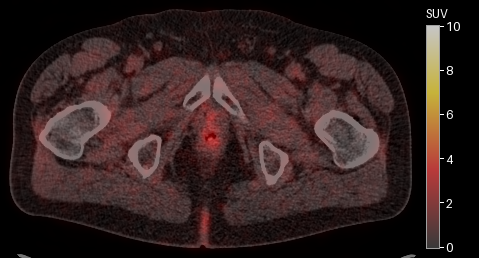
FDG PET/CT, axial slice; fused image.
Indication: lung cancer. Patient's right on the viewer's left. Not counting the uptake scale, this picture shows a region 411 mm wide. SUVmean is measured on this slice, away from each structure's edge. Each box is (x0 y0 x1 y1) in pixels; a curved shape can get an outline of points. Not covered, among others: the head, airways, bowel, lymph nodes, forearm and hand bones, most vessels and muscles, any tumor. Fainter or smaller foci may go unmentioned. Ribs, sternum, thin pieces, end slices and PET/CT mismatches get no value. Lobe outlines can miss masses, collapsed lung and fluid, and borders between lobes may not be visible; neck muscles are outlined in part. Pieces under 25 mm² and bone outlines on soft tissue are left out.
The slice passes through the pelvis.
The left gluteus maximus is at (229 167 385 224), mean SUV 0.6. Right gluteus maximus, (36 157 188 219), mean SUV 0.7. Left iliopsoas muscle, (310 85 335 109), mean SUV 0.9. Right iliopsoas muscle (88 70 118 95): mean SUV 1.0. The left ischium is at (258 140 288 184), mean SUV 0.7. The left pubis is at (213 76 246 124), mean SUV 0.9. Right ischium (128 134 160 178): mean SUV 0.8. Right pubis (182 74 209 112): mean SUV 0.7. The left femur is at (314 110 379 168), mean SUV 0.4. Right femur, (39 99 112 159), mean SUV 0.5.